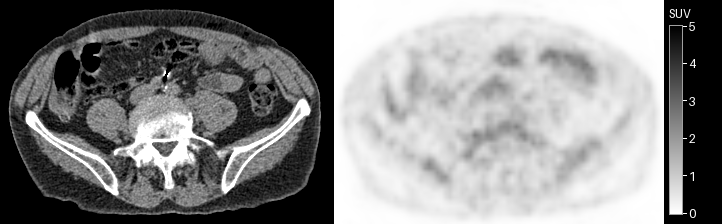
FDG PET/CT, transverse slice; CT on the left, PET in inverted gray scale on the right.
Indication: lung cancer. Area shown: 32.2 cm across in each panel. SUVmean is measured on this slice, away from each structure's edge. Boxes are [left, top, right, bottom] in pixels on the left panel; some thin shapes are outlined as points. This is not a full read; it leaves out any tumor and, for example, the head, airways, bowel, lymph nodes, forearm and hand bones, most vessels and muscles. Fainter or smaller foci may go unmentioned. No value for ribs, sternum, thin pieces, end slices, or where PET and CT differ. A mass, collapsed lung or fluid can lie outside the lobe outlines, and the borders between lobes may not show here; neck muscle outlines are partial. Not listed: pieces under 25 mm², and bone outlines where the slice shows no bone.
Pelvic level.
| Structure | Location | Uptake |
|---|---|---|
| left common iliac artery | [164, 82, 181, 94] | - |
| right common iliac artery | [151, 76, 163, 88] | - |
| left deep back muscles | [176, 169, 217, 203] | SUVmean 0.8 |
| right deep back muscles | [121, 167, 163, 205] | SUVmean 0.8 |
| left gluteus medius | outline 298,122 303,124 303,131 294,148 272,168 244,180 241,176 245,167 | SUVmean 0.7 |
| right gluteus medius | outline 33,133 83,164 95,182 87,182 53,162 37,148 | SUVmean 0.7 |
| left psoas | [191, 92, 233, 131] | SUVmean 0.9 |
| right psoas | [88, 99, 126, 137] | SUVmean 0.8 |
| right iliacus | [57, 133, 90, 148] | - |
| left ilium | outline 301,98 306,99 309,114 305,114 272,145 253,155 241,169 232,188 222,191 222,175 233,147 247,146 280,129 | SUVmean 1.4 |
| right ilium | outline 28,110 35,113 51,135 100,156 117,178 118,194 105,189 98,176 80,160 31,128 25,121 | SUVmean 1.4 |
| vertebrae (parts of two levels) | outline 173,113 190,115 190,131 212,145 201,148 185,146 190,163 174,165 170,169 172,188 167,188 164,172 160,166 154,165 154,156 150,152 134,158 114,154 114,150 130,146 136,140 142,122 and [145, 153, 150, 160] | SUVmean 1.8 |